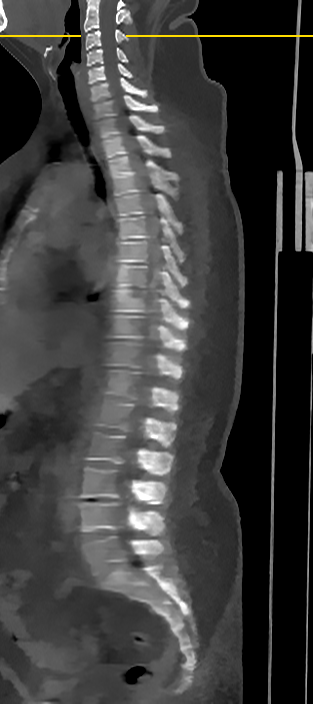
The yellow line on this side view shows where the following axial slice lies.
Level: C3.
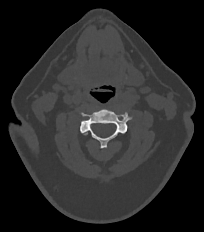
Axial CT, bone window.
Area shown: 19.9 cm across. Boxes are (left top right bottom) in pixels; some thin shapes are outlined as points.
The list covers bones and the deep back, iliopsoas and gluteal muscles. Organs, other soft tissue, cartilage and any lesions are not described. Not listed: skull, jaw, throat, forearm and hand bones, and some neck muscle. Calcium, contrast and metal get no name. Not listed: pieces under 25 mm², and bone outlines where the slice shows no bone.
C3 vertebra: (77 109 133 151).